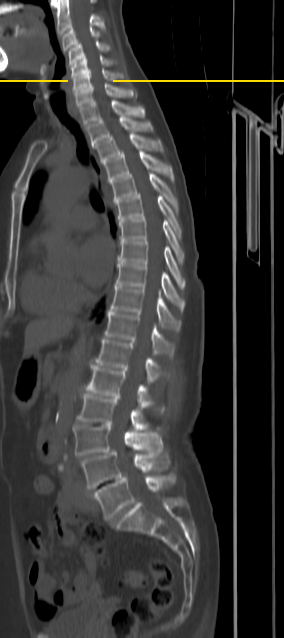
The yellow line on this side view shows where the following axial slice lies.
The line crosses the C6 vertebral body.
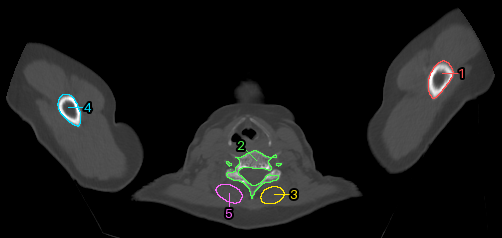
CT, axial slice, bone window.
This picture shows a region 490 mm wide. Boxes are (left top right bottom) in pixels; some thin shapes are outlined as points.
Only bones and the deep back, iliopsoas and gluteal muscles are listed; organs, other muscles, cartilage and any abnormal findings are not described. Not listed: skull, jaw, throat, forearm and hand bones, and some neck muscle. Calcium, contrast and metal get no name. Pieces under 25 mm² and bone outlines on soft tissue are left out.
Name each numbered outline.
1: left humerus
2: C6 vertebra
3: left deep back muscles (part)
4: right humerus
5: right deep back muscles (part)
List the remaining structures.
Part of C7: (270 170 280 174)